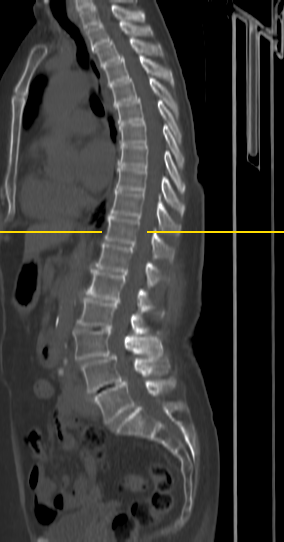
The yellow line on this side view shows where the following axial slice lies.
The slice is at T11.
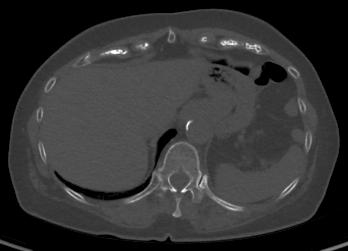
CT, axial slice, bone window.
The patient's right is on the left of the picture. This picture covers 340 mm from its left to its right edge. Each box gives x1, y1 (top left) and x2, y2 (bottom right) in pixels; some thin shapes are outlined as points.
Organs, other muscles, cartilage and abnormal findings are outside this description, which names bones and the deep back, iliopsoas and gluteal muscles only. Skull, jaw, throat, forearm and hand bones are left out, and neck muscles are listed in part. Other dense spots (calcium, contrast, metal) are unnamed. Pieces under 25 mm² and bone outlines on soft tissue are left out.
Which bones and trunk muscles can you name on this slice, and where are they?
| Structure | Location |
|---|---|
| part of T10 | x1=173 y1=196 x2=180 y2=216 |
| T11 | x1=159 y1=142 x2=202 y2=202 |
| left rib 6 | x1=251 y1=45 x2=268 y2=54 |
| left rib 7 | x1=288 y1=68 x2=299 y2=78 |
| left rib 8 | x1=298 y1=99 x2=305 y2=113 |
| left rib 9 | x1=305 y1=132 x2=311 y2=151 |
| left rib 10 | x1=277 y1=179 x2=297 y2=199 |
| left rib 11 | outline 204,175 207,177 208,189 215,196 242,209 229,209 203,192 199,187 199,183 |
| right rib 6 | x1=73 y1=55 x2=88 y2=66 |
| right rib 7 | x1=45 y1=78 x2=54 y2=92 |
| right rib 8 | x1=37 y1=108 x2=42 y2=121 |
| right rib 9 | x1=39 y1=142 x2=45 y2=163 |
| right rib 10 | x1=65 y1=188 x2=89 y2=204 |
| right rib 11 | x1=125 y1=172 x2=159 y2=202 |
| left paraspinal muscles | x1=183 y1=200 x2=230 y2=228 |
| right paraspinal muscles | x1=112 y1=197 x2=172 y2=223 |